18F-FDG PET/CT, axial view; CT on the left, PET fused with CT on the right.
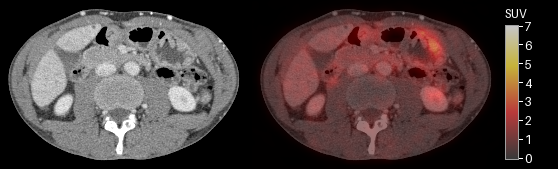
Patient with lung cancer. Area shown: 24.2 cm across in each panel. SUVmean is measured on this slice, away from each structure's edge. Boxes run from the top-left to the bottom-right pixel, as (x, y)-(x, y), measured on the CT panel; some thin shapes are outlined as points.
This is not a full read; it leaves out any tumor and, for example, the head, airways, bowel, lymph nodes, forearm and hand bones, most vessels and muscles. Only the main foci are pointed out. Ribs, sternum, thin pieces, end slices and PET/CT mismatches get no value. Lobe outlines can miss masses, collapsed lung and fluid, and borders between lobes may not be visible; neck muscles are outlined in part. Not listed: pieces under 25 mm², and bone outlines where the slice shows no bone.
The slice passes through the abdomen.
Gallbladder (57, 50)-(78, 69): SUVmean 0.7. Left kidney (168, 85)-(195, 112): SUVmean 1.9. The right kidney is at (54, 94)-(72, 115). Liver (31, 48)-(66, 105) and (57, 25)-(100, 52): SUVmean 1.2. Pancreas at (93, 48)-(121, 59). Stomach: outline (131, 28) (133, 28) (132, 30) (130, 30) (129, 31) (129, 39) (131, 42) (133, 42) (134, 43) (150, 43) (152, 42) (153, 40) (155, 40) (157, 43) (160, 43) (161, 45) (172, 45) (174, 42) (174, 40) (171, 38) (170, 36) (168, 36) (166, 33) (165, 33) (169, 34) (169, 35) (172, 37) (174, 40) (176, 40) (177, 42) (179, 43) (183, 43) (183, 44) (186, 46) (186, 52) (181, 53) (180, 55) (168, 56) (167, 55) (164, 55) (163, 53) (161, 53) (160, 52) (154, 52) (153, 50) (147, 49) (144, 45) (134, 44) (133, 42) (131, 42) (130, 40) (128, 39) (126, 36) (125, 36) (125, 34) (127, 33) (127, 31) (129, 31). Aorta at (124, 62)-(140, 75). Inferior vena cava: (96, 62)-(115, 75). The left deep back muscles are at (127, 123)-(183, 156), SUVmean 0.6. Right deep back muscles, (59, 127)-(113, 156), SUVmean 0.6. The left psoas is at (144, 79)-(169, 115), SUVmean 0.7. Right psoas (74, 79)-(93, 118): SUVmean 0.7. Vertebra at outline (108, 120) (115, 123) (119, 130) (124, 120) (130, 120) (133, 123) (132, 129) (128, 129) (121, 139) (121, 153) (117, 153) (116, 150) (119, 142) (116, 134) (105, 129) (105, 123).